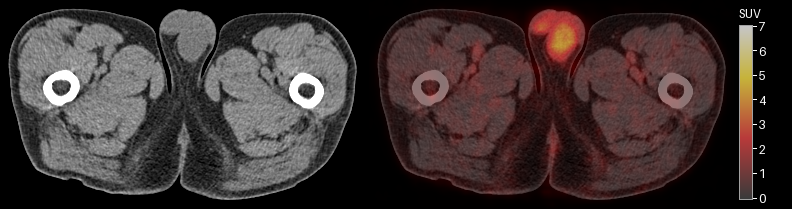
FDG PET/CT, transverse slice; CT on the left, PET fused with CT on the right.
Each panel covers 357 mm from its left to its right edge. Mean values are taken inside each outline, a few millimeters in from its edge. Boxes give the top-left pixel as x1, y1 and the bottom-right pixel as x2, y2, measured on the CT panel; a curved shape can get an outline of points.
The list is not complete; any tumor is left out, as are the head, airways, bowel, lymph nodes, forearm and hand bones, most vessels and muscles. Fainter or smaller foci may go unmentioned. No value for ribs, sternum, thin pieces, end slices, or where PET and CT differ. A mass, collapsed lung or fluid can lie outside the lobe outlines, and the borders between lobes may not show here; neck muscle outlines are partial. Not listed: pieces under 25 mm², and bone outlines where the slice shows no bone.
Upper thighs.
| Structure | Location | Uptake |
|---|---|---|
| left gluteus maximus | x1=245 y1=127 x2=318 y2=180 | mean SUV 0.5 |
| right gluteus maximus | x1=45 y1=124 x2=113 y2=175 | mean SUV 0.5 |
| left femur | x1=289 y1=73 x2=323 y2=108 | mean SUV 0.7 |
| right femur | x1=43 y1=70 x2=79 y2=105 | mean SUV 0.7 |
Focal uptake in the region below the hip bones, near the midline, at x1=185 y1=33 x2=201 y2=48: SUV up to 4.4 here.